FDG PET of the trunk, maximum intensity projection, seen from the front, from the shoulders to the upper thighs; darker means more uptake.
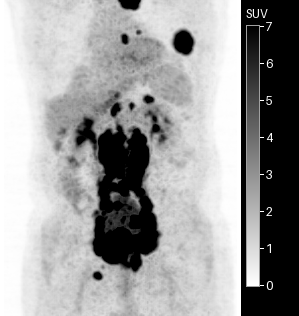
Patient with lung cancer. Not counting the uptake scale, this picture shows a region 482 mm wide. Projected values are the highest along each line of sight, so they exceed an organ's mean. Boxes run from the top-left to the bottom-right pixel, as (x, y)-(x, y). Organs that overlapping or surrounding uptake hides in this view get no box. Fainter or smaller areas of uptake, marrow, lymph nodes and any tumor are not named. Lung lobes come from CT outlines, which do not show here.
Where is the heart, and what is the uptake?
At (88, 29)-(170, 84); peak SUV 4.5 in this picture.
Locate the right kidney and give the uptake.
At (66, 108)-(106, 169); peak over SUV 7, where the scale ends.
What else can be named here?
Left kidney: (132, 93)-(176, 153); peak over SUV 7, where the scale ends
Spleen: (142, 62)-(195, 109); projected value about SUV 2.2
Liver: (45, 68)-(137, 154); projected value about SUV 2.6
There is a focus of increased uptake in the chest, left of the midline (peak over SUV 7, where the scale ends), at (117, 0)-(141, 10). Increased uptake in the chest, left of the midline covers (171, 27)-(196, 55) (peak over SUV 7, where the scale ends). A focus of increased uptake lies in the chest, near the midline, at (117, 32)-(129, 45); peak over SUV 7, where the scale ends. There is a focus of increased uptake in the chest, left of the midline (peak SUV 5.9 in this picture), at (135, 29)-(141, 35). Focal uptake over the aorta, at (114, 91)-(120, 98): peak SUV 5.9 in this picture. A focus of increased uptake lies over the liver, at (60, 129)-(65, 133); peak SUV 4.8 in this picture.
There is also increased uptake at (90, 125)-(161, 273), (109, 101)-(122, 118) and (92, 270)-(103, 280) on this projection (highest among them: peak over SUV 7, where the scale ends).